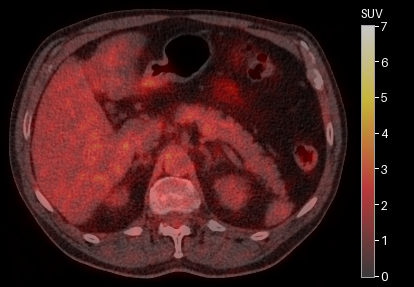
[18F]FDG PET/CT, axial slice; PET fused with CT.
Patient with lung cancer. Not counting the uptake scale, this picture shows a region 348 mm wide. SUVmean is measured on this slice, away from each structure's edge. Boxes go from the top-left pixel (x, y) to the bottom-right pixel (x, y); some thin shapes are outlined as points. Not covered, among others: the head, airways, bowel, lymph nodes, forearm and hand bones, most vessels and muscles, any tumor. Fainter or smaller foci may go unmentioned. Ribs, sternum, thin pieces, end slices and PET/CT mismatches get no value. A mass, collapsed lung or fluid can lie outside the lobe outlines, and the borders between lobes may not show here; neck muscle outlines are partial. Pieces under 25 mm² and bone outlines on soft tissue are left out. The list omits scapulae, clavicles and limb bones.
The slice passes through the abdomen.
On this slice:
Left adrenal: (200, 148) to (215, 168)
Right adrenal: (129, 157) to (145, 168)
Gallbladder: (79, 61) to (99, 89)
Left kidney: (216, 177) to (249, 210); mean SUV 1.9, similar to the liver
Right kidney: (112, 190) to (128, 205)
Liver: (33, 57) to (161, 222) and (87, 32) to (140, 97); mean SUV 2.1
Pancreas: outline (183, 102) (187, 107) (203, 107) (204, 111) (232, 115) (245, 132) (253, 132) (253, 143) (265, 148) (261, 156) (274, 157) (274, 164) (278, 165) (278, 172) (286, 181) (286, 193) (266, 189) (258, 180) (258, 173) (245, 168) (245, 157) (228, 139) (212, 139) (211, 135) (200, 131) (199, 122) (175, 118) (175, 111) (183, 106); mean SUV 1.8, similar to the liver
Spleen: (262, 198) to (294, 226); mean SUV 1.6, below the liver
Stomach with its contents: (137, 32) to (211, 89); mean SUV 0.5, well below the liver
Aorta: (166, 148) to (190, 172); mean SUV 2.3, similar to the liver
IVC: (137, 136) to (157, 151)
Portal or splenic vein: (121, 119) to (140, 131) and (225, 144) to (236, 160)
Left paraspinal muscles: (183, 236) to (253, 264); mean SUV 0.7
Right paraspinal muscles: (100, 236) to (170, 264); mean SUV 0.7
Vertebrae (parts of two levels): (149, 176) to (192, 200) and (163, 226) to (188, 257)
Right ribs: (23, 113) to (30, 138) and (36, 192) to (51, 211) and (125, 227) to (142, 234) and (85, 235) to (99, 242)
Left ribs: (316, 73) to (322, 89) and (326, 124) to (332, 145) and (297, 198) to (315, 217) and (207, 219) to (224, 231) and (251, 232) to (267, 240)